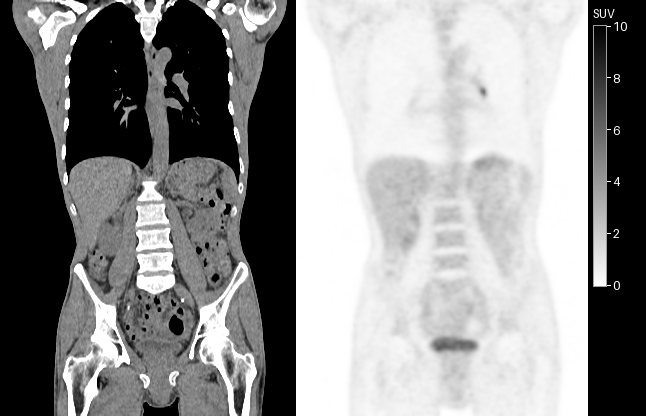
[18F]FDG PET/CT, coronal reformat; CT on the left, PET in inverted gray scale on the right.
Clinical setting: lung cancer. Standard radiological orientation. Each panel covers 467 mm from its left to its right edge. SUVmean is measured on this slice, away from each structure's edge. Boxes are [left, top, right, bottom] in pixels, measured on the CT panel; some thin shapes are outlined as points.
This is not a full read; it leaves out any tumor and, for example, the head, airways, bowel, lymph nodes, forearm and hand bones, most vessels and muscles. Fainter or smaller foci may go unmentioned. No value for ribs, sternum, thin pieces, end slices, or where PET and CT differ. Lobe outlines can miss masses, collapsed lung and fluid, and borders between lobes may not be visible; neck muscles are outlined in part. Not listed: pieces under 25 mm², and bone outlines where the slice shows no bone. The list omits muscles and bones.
The plane lies in the middle of the trunk.
Outlined structures:
Left adrenal gland: [170, 180, 175, 190]
Right adrenal gland: [129, 174, 133, 188]
Urinary bladder: [136, 339, 180, 355]; peak SUV 6.3 in this picture
Left kidney: [196, 217, 200, 222]
Right kidney: [98, 223, 114, 254]; SUVmean 2.8
Liver: [69, 157, 131, 248]; SUVmean 2.3
Left lower lobe: [166, 79, 239, 179] and [165, 71, 171, 80]; SUVmean 0.5
Right lower lobe: [65, 66, 150, 173]; SUVmean 0.4
Left upper lobe: [152, 0, 228, 100]; SUVmean 0.5
Right upper lobe: [69, 4, 144, 95]; SUVmean 0.4
Pancreas: [178, 180, 197, 200]; SUVmean 2.1
Spleen: [219, 161, 236, 201]; SUVmean 1.7
Stomach: [175, 157, 214, 183]; SUVmean 2.5
Left atrium: [151, 99, 156, 110]
Aorta: [152, 107, 168, 177] and [155, 49, 170, 93]; SUVmean 1.8
Left iliac vein: [175, 283, 193, 306]; SUVmean 1.7
Pulmonary artery: [174, 75, 187, 96]